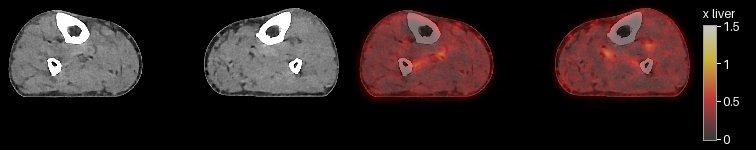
[18F]FDG PET/CT, axial slice; left: CT; right: fused PET/CT.
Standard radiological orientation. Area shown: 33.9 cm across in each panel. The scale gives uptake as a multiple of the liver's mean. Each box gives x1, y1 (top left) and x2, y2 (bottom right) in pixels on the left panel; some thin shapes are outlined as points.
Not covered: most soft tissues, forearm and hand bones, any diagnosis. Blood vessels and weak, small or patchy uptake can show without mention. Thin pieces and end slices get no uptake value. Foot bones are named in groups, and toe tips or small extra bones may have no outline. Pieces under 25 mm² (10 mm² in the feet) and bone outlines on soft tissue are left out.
The slice passes through the lower legs.
Left fibula: x1=289 y1=57 x2=302 y2=72. Right fibula: x1=47 y1=57 x2=61 y2=75. Left tibia x1=257 y1=11 x2=291 y2=44: about 0.1 x liver. Right tibia, x1=56 y1=11 x2=89 y2=44, about 0.1 x liver.